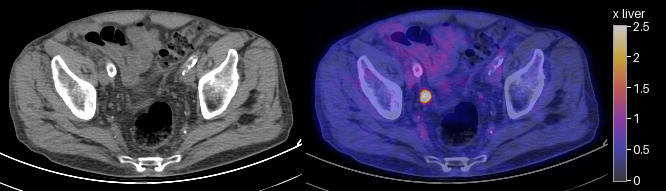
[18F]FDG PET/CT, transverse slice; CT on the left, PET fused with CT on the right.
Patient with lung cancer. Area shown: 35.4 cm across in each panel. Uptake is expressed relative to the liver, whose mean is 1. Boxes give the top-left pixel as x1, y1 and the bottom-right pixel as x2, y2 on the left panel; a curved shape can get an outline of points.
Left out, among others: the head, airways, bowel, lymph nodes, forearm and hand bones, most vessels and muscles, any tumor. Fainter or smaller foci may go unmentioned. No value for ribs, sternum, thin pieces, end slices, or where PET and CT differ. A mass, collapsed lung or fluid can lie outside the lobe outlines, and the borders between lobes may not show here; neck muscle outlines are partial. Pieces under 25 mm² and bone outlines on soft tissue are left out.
Pelvic level.
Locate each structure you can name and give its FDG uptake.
| Structure | Location | Uptake |
|---|---|---|
| left external iliac artery | x1=184 y1=53 x2=198 y2=68 | - |
| right external iliac artery | x1=106 y1=62 x2=115 y2=76 | - |
| left external iliac vein | x1=182 y1=68 x2=194 y2=84 | - |
| right iliac vein | x1=99 y1=71 x2=109 y2=85 | - |
| left gluteus maximus | outline 273,107 278,110 279,120 277,131 270,137 223,150 197,162 186,161 200,145 255,121 | mean uptake 0.4 times the liver's |
| right gluteus maximus | outline 24,114 82,143 103,149 115,163 108,164 88,156 57,152 37,144 27,134 22,118 | mean uptake 0.5 times the liver's |
| left gluteus medius | x1=244 y1=50 x2=273 y2=116 and x1=226 y1=113 x2=239 y2=124 | mean uptake 0.3 times the liver's |
| right gluteus medius | x1=16 y1=60 x2=48 y2=119 | mean uptake 0.5 times the liver's |
| left gluteus minimus | outline 250,50 256,54 254,82 242,103 227,112 243,77 244,55 | mean uptake 0.4 times the liver's |
| right gluteus minimus | outline 35,55 43,61 52,89 70,114 53,107 40,93 32,65 32,57 | mean uptake 0.5 times the liver's |
| left iliopsoas | x1=196 y1=33 x2=241 y2=75 | mean uptake 0.3 times the liver's |
| right iliopsoas | x1=46 y1=43 x2=96 y2=83 | mean uptake 0.4 times the liver's |
| left ilium and acetabulum | x1=199 y1=50 x2=237 y2=118 | mean uptake 0.4 times the liver's |
| right ilium | x1=51 y1=56 x2=95 y2=119 | mean uptake 0.6 times the liver's |
| sacrum | x1=119 y1=155 x2=180 y2=170 | - |
There is also increased uptake at x1=114 y1=90 x2=124 y2=102 (peak over 2.5 x liver, where the scale ends), outside the named organs.